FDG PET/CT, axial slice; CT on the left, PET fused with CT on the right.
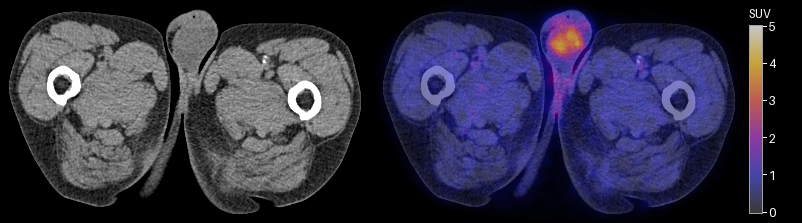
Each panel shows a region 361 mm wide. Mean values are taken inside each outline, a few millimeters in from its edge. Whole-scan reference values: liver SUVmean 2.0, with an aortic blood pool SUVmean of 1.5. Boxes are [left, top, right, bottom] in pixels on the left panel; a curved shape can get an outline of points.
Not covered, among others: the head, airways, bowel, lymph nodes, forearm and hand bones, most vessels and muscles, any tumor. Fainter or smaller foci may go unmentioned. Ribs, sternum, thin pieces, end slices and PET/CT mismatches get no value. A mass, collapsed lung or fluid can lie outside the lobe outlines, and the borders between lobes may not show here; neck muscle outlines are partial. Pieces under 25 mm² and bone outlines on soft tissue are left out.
Upper thighs.
| Structure | Location | Uptake |
|---|---|---|
| left gluteus maximus | [233, 139, 308, 187] | SUVmean 0.6 |
| right gluteus maximus | [61, 133, 129, 184] | SUVmean 0.6 |
| left femur | [288, 81, 321, 120] | SUVmean 0.6 |
| right femur | [47, 66, 80, 105] | SUVmean 0.7 |